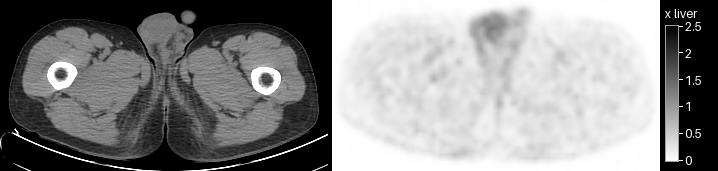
PET/CT with FDG, axial view; CT on the left, PET in inverted gray scale on the right.
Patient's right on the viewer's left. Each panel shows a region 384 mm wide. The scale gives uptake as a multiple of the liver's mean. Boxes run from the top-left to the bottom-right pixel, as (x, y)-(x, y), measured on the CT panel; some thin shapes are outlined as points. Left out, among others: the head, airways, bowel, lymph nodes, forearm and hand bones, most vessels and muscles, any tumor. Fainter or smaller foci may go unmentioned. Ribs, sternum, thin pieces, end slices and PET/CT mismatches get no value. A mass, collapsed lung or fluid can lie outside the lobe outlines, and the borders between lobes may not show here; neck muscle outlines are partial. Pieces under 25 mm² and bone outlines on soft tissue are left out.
Level of the upper thighs, below the pelvic bones.
The left gluteus maximus is at (217, 103)-(278, 143), about 0.2 x liver. Right gluteus maximus (48, 100)-(116, 143): about 0.3 x liver. Left femur (251, 66)-(280, 94): about 0.3 x liver. Right femur, (47, 61)-(76, 89), about 0.3 x liver.